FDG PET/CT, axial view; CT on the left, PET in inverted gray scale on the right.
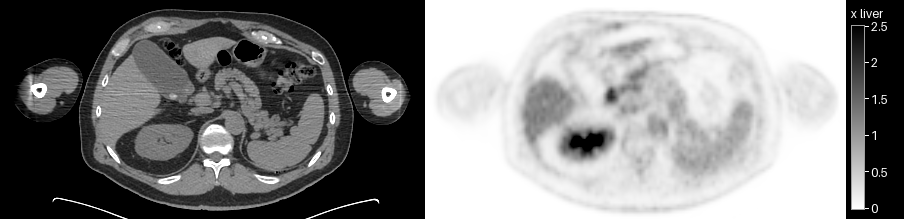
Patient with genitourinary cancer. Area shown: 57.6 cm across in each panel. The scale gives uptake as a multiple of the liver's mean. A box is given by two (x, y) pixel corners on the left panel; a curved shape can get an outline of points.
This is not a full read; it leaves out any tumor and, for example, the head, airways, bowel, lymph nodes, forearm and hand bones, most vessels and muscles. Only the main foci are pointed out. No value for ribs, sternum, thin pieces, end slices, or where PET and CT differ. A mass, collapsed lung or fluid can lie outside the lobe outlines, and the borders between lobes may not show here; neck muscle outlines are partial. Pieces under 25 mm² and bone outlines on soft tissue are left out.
The slice passes through the abdomen.
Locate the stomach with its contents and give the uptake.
At (218, 41)-(268, 81); about 0.2 x liver.
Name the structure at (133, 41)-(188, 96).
Gallbladder, about 0.3 x liver.
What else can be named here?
Portal or splenic vein: outline (244, 105) (250, 112) (252, 118) (260, 124) (270, 128) (273, 127) (280, 133) (275, 135) (247, 118) (242, 110) and (192, 93)-(207, 104) and (232, 85)-(241, 95); about 0.7 x liver
Aorta: (224, 114)-(244, 135); about 0.9 x liver
Pancreas: (215, 69)-(257, 96) and (245, 98)-(273, 127) and (248, 119)-(258, 128); about 0.7 x liver
Left humerus: (382, 87)-(396, 102); about 0.2 x liver
Vertebrae (parts of two levels): (204, 124)-(224, 134) and (203, 145)-(230, 153) and outline (207, 160) (208, 162) (213, 162) (216, 164) (221, 160) (224, 160) (225, 162) (228, 160) (229, 164) (223, 165) (219, 169) (216, 176) (215, 171) (211, 166) (204, 165) (204, 162)
Liver: (101, 54)-(168, 148) and (183, 37)-(236, 74); mean uptake on this slice 0.9 times the whole liver's mean
Left ribs: (313, 53)-(323, 63) and (327, 85)-(332, 94) and (330, 113)-(334, 123) and (309, 152)-(320, 166) and (255, 175)-(278, 182)
IVC: (191, 107)-(212, 113)
Right humerus: (31, 83)-(46, 97); about 0.2 x liver
Left paraspinal muscles: (221, 167)-(263, 191); about 0.2 x liver
Right paraspinal muscles: (169, 168)-(213, 192); about 0.3 x liver
Right ribs: (102, 75)-(107, 85) and (97, 106)-(100, 116) and (107, 146)-(119, 163) and (158, 176)-(179, 184)
Right adrenal: (189, 113)-(201, 115)
Spleen: (246, 95)-(322, 169); about 0.8 x liver
Right kidney: (136, 125)-(191, 159); about 2.3 x liver
On PET there is increased uptake at (144, 132)-(179, 153), in or next to the right kidney (peak above the display maximum of 2.5 x liver).
There is increased uptake at (184, 91)-(187, 98) (up to 2.1 x liver).